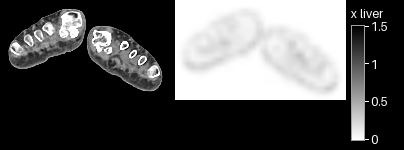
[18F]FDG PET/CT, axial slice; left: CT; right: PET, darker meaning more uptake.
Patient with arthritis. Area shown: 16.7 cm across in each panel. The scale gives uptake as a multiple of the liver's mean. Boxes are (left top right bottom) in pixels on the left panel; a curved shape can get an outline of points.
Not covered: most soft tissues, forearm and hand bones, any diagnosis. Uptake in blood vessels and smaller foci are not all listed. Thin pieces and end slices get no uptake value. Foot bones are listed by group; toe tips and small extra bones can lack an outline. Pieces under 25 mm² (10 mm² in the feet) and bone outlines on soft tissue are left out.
Ankle or foot level.
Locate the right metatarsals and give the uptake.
At (60 13 82 36) and (24 22 52 44) and (12 44 20 55); about 0.1 x liver.
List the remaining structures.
Left metatarsals: (92 30 111 52) and (149 67 158 76) and (119 40 128 50) and (138 56 146 64) and (129 50 137 58); about 0.1 x liver